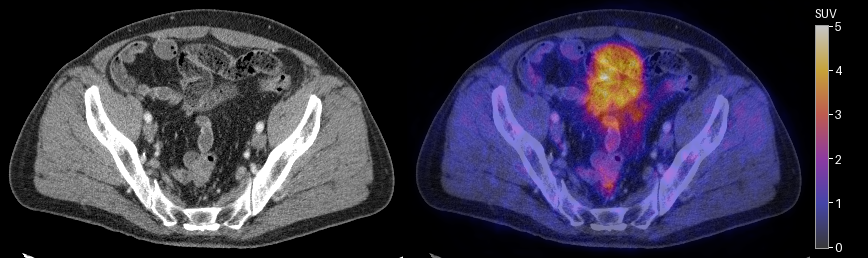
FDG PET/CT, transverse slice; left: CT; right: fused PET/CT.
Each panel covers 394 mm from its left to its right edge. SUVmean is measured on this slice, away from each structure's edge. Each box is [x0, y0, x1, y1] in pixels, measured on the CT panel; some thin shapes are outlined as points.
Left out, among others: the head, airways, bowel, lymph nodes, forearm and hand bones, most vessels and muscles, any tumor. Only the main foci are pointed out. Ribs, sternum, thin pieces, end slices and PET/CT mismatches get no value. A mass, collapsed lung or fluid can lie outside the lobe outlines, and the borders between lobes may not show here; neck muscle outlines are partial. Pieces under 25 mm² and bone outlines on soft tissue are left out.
Pelvis.
Outlined structures:
Left external iliac artery: [255, 121, 263, 131]
Right external iliac artery: [144, 112, 151, 122]
Left external iliac vein: [252, 130, 265, 148]
Right external iliac vein: [143, 123, 156, 138]
Left gluteus maximus: outline 363,172 367,173 367,188 356,202 298,217 256,234 247,231 261,216 287,200 336,186; SUVmean about 0.6
Right gluteus maximus: outline 47,167 74,173 109,187 150,213 156,228 144,228 108,209 43,191 38,185 38,176; SUVmean about 0.6
Left gluteus medius: [291, 101, 365, 189]; SUVmean about 0.8
Right gluteus medius: outline 55,95 62,96 71,137 110,172 116,173 119,180 110,182 77,169 53,166 41,169 41,127 47,104; SUVmean about 0.8
Left gluteus minimus: outline 331,99 340,103 331,142 307,160 298,162 320,132 324,106; SUVmean about 1.2
Right gluteus minimus: outline 70,87 79,90 83,118 108,150 109,160 87,148 70,126 67,112; SUVmean about 1.0
Left iliopsoas: [267, 78, 328, 143]; SUVmean about 0.8
Right iliopsoas: [81, 72, 140, 137]; SUVmean about 0.9
Left ilium: outline 311,95 320,101 319,128 314,140 294,159 285,179 254,214 252,186 257,173 272,150 297,128; SUVmean about 1.1
Right ilium: outline 92,86 99,93 109,122 136,147 140,166 153,186 150,202 143,202 138,197 121,174 112,153 90,129 84,95; SUVmean about 1.0
Sacrum: [183, 207, 220, 229] and [224, 186, 251, 228] and [152, 186, 176, 225]; SUVmean about 0.8
Further areas of uptake in the abdomen or pelvis: [192, 67, 208, 84], [189, 87, 202, 100], [193, 57, 202, 63], [221, 60, 228, 66] and [222, 88, 228, 94]; brightest of these: peak over SUV 5, where the scale ends.